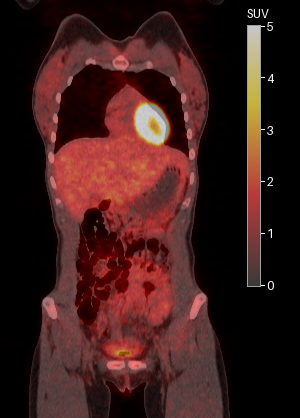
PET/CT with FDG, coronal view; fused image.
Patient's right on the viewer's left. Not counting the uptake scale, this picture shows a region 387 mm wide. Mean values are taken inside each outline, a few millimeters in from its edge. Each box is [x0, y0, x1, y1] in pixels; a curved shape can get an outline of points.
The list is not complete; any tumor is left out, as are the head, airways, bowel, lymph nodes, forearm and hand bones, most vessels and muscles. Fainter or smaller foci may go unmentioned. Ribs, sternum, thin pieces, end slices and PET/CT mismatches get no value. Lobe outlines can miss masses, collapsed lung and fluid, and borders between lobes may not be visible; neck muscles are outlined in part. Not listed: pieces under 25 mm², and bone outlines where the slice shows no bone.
The plane lies in the front part of the trunk.
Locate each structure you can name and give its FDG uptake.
Anatomy and uptake:
Gallbladder: [89, 193, 100, 207]; SUVmean about 1.7
Liver: [54, 139, 184, 222]; SUVmean about 1.8
Left lower lobe: [169, 137, 187, 155]
Right lower lobe: outline 56,137 77,138 73,138 72,140 68,140 64,143 61,143 54,151 54,148 56,147
Right middle lobe: [56, 94, 111, 136]; SUVmean about 0.4
Left upper lobe: [124, 71, 185, 143]; SUVmean about 0.6
Right upper lobe: [64, 66, 123, 95]; SUVmean about 0.5
Stomach: [111, 163, 184, 222]; SUVmean about 0.9
Myocardium: outline 145,109 157,112 165,122 166,132 163,141 160,143 148,141 137,126 137,118 140,112; peak over SUV 5, where the scale ends
Left ventricle: [144, 114, 162, 141]; SUVmean about 3.9
Right ventricle: [108, 88, 147, 143]; SUVmean about 1.6
Left external iliac or femoral artery: [159, 337, 168, 366]
Right external iliac or femoral artery: [83, 341, 88, 366]
Left femoral vein: [158, 349, 163, 363]
Right femoral vein: [89, 351, 91, 361]
Left gluteus minimus: [199, 307, 201, 312]
Left iliopsoas: [164, 306, 190, 368]; SUVmean about 0.7
Right iliopsoas: [56, 315, 84, 368]; SUVmean about 0.6
Left ilium: [190, 292, 205, 318]; SUVmean about 1.4
Left pubic bone near the pubic tubercle: [128, 360, 144, 370]
Right ilium: [42, 296, 55, 318]; SUVmean about 1.0
Right pubic bone near the pubic tubercle: [106, 360, 123, 368]; SUVmean about 1.6
Sternum: [112, 54, 127, 70]
Right ribs: [86, 60, 93, 63] and [68, 77, 72, 85] and [56, 94, 59, 102] and [54, 114, 56, 123] and [52, 133, 55, 141] and [48, 152, 53, 160] and [51, 178, 55, 186]
Left ribs: [147, 62, 151, 68] and [170, 79, 174, 85] and [181, 94, 184, 102] and [183, 112, 186, 121] and [186, 129, 190, 138] and [189, 148, 194, 158] and [190, 172, 193, 183] and [183, 199, 188, 205]